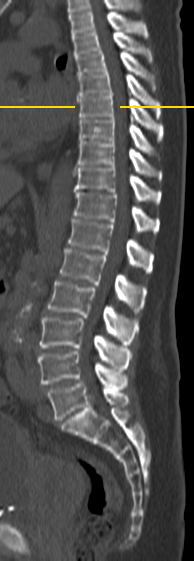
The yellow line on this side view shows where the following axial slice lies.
The line runs through the body of T7.
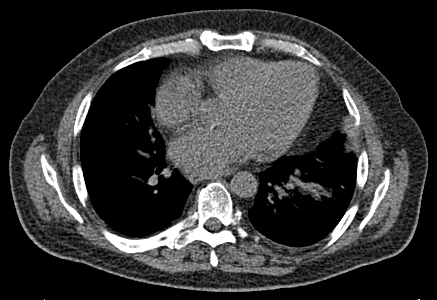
Transverse CT slice, soft-tissue window.
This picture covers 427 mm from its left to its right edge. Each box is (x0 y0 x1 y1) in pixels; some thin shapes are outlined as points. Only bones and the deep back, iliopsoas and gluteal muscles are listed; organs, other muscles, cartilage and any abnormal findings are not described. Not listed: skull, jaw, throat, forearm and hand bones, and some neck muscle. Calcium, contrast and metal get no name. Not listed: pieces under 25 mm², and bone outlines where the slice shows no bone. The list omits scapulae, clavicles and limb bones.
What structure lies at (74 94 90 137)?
Right 5th rib.
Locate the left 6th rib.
At (357 153 367 187).
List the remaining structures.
Left 4th rib: (297 48 320 64)
Left deep back muscles: (219 245 263 267)
Sternum: (207 33 244 50)
Right 7th rib: outline 190,215 192,224 169,245 123,250 107,237 109,233 127,241 142,241 163,233
T7 vertebra: (171 184 234 248)
Right 6th rib: (74 168 86 206)
Right deep back muscles: (164 242 207 264)
Right 4th rib: (114 48 149 70)
Left 5th rib: (344 90 358 122)
Part of T6: (211 252 216 265)
Left 7th rib: outline 354,207 355,212 349,224 332,243 325,247 331,240 331,233 334,228 348,211